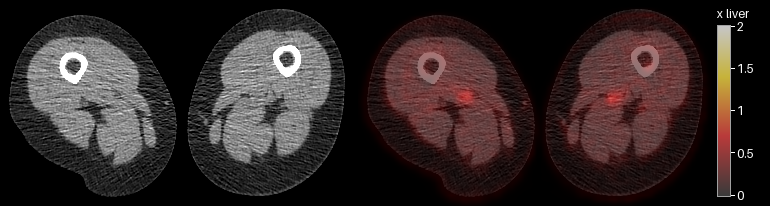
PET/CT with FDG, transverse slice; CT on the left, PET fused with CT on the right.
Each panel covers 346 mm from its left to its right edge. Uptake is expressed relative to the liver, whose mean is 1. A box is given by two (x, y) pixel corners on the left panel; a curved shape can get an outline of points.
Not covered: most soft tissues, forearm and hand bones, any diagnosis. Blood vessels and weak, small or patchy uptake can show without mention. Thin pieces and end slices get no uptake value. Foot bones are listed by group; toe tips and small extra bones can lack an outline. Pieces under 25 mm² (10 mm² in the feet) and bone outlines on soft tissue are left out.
Thigh level.
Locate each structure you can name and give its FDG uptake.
The left femur is at (273, 45)-(300, 77), mean uptake 0.2 times the liver's. The right femur is at (59, 52)-(87, 83), mean uptake 0.2 times the liver's.